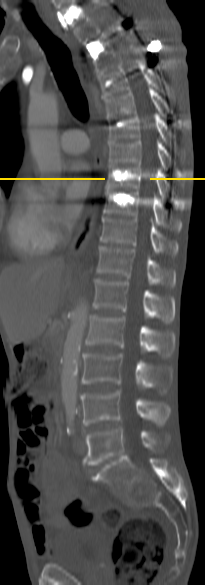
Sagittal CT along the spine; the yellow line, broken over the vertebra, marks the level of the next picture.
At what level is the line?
The line crosses the T9 vertebral body.
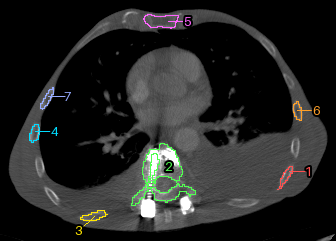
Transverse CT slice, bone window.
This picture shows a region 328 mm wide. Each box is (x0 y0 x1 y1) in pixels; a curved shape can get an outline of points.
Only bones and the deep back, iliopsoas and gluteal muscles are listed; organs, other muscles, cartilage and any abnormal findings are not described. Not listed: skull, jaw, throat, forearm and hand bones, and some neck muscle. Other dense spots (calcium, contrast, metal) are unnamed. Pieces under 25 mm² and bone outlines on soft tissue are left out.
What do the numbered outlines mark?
1: left rib
2: T9 vertebra
3: right rib
4: right rib
5: sternum
6: left rib
7: right rib
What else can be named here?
Left deep back muscles: (198 205 218 217)
Right deep back muscles: (113 212 147 228)
Right ribs: (77 32 93 48) and (35 157 44 177) and (45 187 59 205)
Left ribs: (260 38 275 56) and (291 138 299 157) and (228 198 256 206)